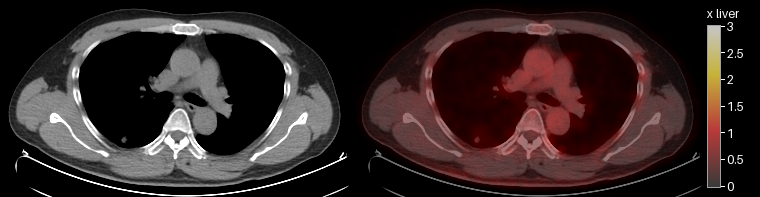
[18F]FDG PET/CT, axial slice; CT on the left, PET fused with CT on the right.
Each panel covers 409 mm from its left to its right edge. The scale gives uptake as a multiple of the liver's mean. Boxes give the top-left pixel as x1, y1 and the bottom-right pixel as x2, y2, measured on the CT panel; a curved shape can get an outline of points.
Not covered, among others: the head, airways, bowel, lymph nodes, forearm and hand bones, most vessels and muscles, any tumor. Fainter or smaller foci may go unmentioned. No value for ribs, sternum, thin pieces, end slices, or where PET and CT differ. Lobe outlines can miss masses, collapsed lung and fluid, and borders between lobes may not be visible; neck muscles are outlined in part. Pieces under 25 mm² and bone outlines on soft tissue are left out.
Chest.
Structures:
- Left lower lobe: x1=197 y1=114 x2=263 y2=154; mean uptake 0.3 times the liver's
- Right lower lobe: x1=93 y1=103 x2=172 y2=148; mean uptake 0.4 times the liver's
- Left upper lobe: x1=206 y1=35 x2=284 y2=130; mean uptake 0.2 times the liver's
- Right upper lobe: x1=79 y1=32 x2=185 y2=121; mean uptake 0.2 times the liver's
- Aorta: x1=170 y1=49 x2=199 y2=76 and x1=193 y1=107 x2=217 y2=134; mean uptake 0.7 times the liver's
- Pulmonary artery: outline 206,60 211,60 216,65 215,86 228,107 226,111 214,108 198,86 179,87 193,77; mean uptake 0.6 times the liver's
- Left deep back muscles: x1=179 y1=150 x2=204 y2=169; mean uptake 0.3 times the liver's
- Right deep back muscles: x1=148 y1=147 x2=172 y2=168; mean uptake 0.3 times the liver's
- Left scapula: outline 304,113 306,114 305,122 294,125 279,143 251,159 256,153 278,142 287,133 289,127
- Right scapula: outline 53,113 57,114 69,126 73,134 84,144 92,149 101,150 105,152 107,155 104,155 83,145 73,136 68,127 64,123 60,121 52,122 50,120 50,116
- Sternum: x1=171 y1=23 x2=199 y2=34
- Vertebrae (parts of two levels): x1=165 y1=109 x2=190 y2=133 and x1=166 y1=136 x2=172 y2=141 and x1=181 y1=138 x2=187 y2=143 and x1=165 y1=140 x2=187 y2=154 and x1=150 y1=146 x2=161 y2=154 and x1=190 y1=148 x2=200 y2=158; mean uptake 0.6 times the liver's
- Right ribs: x1=84 y1=42 x2=96 y2=55 and x1=73 y1=68 x2=78 y2=78 and x1=74 y1=90 x2=80 y2=105 and x1=83 y1=117 x2=102 y2=142 and x1=142 y1=129 x2=165 y2=150
- Left ribs: x1=262 y1=40 x2=276 y2=54 and x1=284 y1=63 x2=290 y2=74 and x1=284 y1=83 x2=289 y2=96 and x1=264 y1=111 x2=280 y2=138 and x1=190 y1=134 x2=203 y2=155